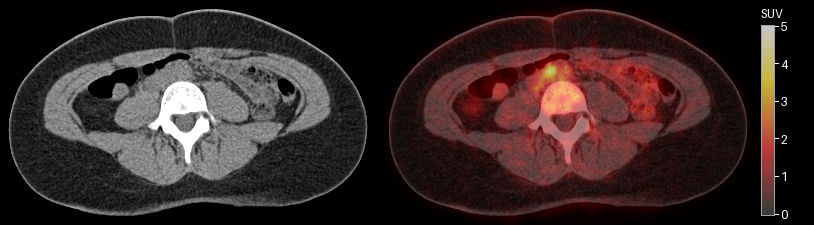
PET/CT with FDG, axial slice; CT on the left, PET fused with CT on the right.
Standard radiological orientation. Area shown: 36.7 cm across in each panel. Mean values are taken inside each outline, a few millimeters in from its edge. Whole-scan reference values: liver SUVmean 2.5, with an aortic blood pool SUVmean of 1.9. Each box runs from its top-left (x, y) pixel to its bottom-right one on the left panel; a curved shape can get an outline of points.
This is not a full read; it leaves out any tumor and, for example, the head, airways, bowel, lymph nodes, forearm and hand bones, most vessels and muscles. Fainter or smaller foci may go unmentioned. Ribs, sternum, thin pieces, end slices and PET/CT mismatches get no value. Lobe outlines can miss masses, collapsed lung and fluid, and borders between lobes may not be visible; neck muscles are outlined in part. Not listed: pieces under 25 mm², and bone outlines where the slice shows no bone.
Abdominal level.
Left deep back muscles (196, 130) to (252, 176): SUVmean 0.8. The right deep back muscles are at (121, 134) to (183, 181), SUVmean 0.8. Left psoas, (205, 82) to (246, 119), SUVmean 0.7. Right psoas (116, 88) to (158, 127): SUVmean 1.0. Vertebra, (150, 82) to (209, 162), SUVmean 2.3.